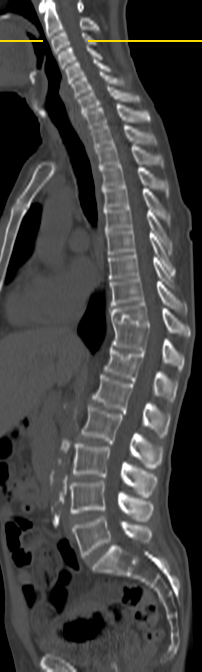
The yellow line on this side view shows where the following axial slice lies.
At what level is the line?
The line runs through the body of C3.
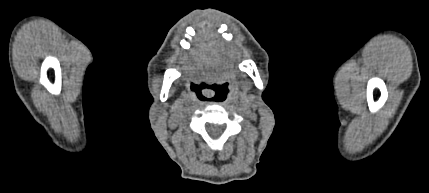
Axial CT, soft-tissue window.
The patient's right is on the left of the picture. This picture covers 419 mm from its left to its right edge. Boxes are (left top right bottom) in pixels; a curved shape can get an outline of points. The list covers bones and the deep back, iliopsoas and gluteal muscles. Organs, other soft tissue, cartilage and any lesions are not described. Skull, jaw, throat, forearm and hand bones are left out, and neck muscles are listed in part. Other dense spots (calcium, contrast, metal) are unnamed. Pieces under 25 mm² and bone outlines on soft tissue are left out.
Labeled structures:
- C3: (191 105 241 149)
- Left humerus: (367 76 387 112)
- Right humerus: (41 55 61 94)